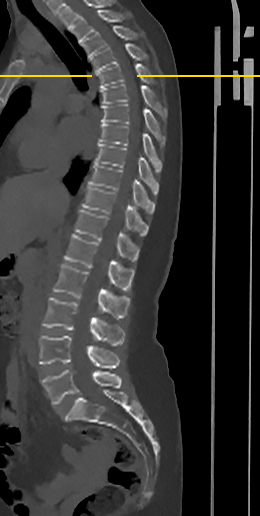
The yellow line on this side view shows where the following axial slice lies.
Level: T5.
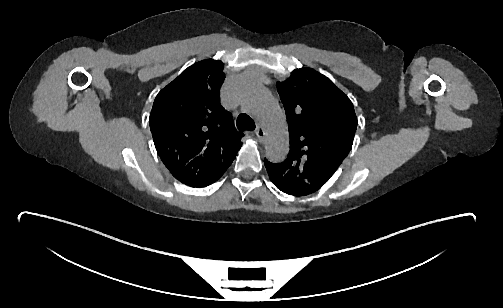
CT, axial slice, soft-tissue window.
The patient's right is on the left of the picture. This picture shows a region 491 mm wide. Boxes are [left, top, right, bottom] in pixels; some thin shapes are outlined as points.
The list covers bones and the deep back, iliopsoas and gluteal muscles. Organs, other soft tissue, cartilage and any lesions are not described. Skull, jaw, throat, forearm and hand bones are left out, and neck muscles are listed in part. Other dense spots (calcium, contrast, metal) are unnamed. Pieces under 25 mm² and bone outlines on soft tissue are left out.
Labeled structures:
- T5 vertebra: [233, 142, 262, 172] and [232, 180, 260, 199]
- Left 2nd rib: [320, 71, 335, 84]
- Left 3rd rib: [348, 94, 356, 105]
- Left 4th rib: [357, 115, 364, 128]
- Left 5th rib: [351, 137, 358, 156]
- Left 6th rib: [262, 175, 304, 201] and [306, 169, 339, 199]
- Right 2nd rib: [179, 60, 193, 74]
- Right 3rd rib: [149, 89, 157, 102]
- Right 4th rib: [143, 114, 148, 127]
- Right 5th rib: [149, 141, 157, 162]
- Right 6th rib: [177, 179, 225, 195]
- Sternum: [232, 48, 282, 69]
- Left humerus: [424, 74, 446, 95]
- Right humerus: [68, 67, 91, 89]
- Left scapula: [330, 170, 368, 198]
- Right scapula: outline 124,150 130,150 133,153 143,176 150,185 158,191 171,193 171,196 161,195 149,187 140,173 126,164 123,156
- Left deep back muscles: [249, 188, 274, 204]
- Right deep back muscles: [215, 185, 239, 204]